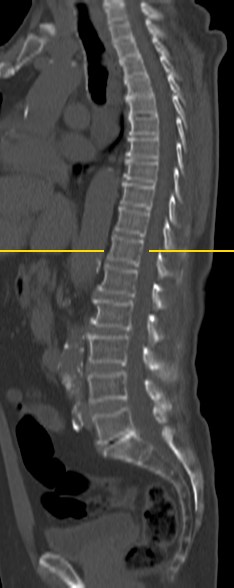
Sagittal CT along the spine; the yellow line, broken over the vertebra, marks the level of the next picture.
Level: T12.
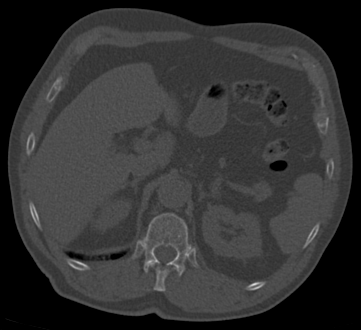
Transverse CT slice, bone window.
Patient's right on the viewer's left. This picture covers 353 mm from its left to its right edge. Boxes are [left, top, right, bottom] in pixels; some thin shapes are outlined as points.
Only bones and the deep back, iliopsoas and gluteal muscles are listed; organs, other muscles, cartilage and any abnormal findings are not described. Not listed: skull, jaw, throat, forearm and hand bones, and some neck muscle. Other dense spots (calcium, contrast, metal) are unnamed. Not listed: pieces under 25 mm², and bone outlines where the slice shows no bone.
Part of T11 at [153, 269, 168, 289]. T12 at [144, 212, 189, 274]. The left rib 8 is at [318, 115, 328, 132]. The left rib 9 is at [327, 158, 332, 176]. Left rib 10: [305, 221, 320, 245]. Left rib 11: [247, 280, 266, 289]. Left rib 12: [188, 249, 198, 266]. Right rib 8 at [47, 79, 60, 101]. Right rib 9 at [27, 131, 34, 152]. The right rib 10 is at [30, 201, 40, 227]. Right rib 11 at [66, 257, 87, 269]. Right rib 12: [133, 242, 142, 256]. The left paraspinal muscles are at [167, 274, 240, 308]. Right paraspinal muscles at [81, 264, 152, 296].